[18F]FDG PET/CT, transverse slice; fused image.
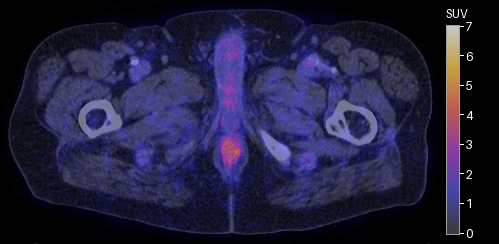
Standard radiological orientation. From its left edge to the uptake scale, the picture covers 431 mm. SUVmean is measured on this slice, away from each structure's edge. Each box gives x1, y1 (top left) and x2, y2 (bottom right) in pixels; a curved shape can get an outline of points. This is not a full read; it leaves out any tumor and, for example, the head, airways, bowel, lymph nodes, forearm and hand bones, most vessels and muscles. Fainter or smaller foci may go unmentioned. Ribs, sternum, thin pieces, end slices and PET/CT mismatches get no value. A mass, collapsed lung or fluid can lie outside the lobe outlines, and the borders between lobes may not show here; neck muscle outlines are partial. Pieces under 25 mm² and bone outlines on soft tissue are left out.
Pelvis.
Outlined structures:
- Left gluteus maximus: x1=274 y1=153 x2=398 y2=207; SUVmean about 0.6
- Right gluteus maximus: x1=63 y1=154 x2=187 y2=204; SUVmean about 0.6
- Left iliopsoas: x1=330 y1=86 x2=341 y2=102
- Left inferior pubic (ischiopubic) ramus and ischium: x1=259 y1=128 x2=290 y2=161; SUVmean about 1.0
- Left femur: x1=326 y1=101 x2=377 y2=144; SUVmean about 0.7
- Right femur: x1=79 y1=100 x2=121 y2=137; SUVmean about 0.8